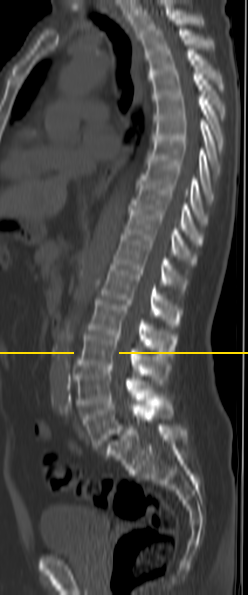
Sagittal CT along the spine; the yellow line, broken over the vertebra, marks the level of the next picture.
The line crosses the L3 vertebral body.
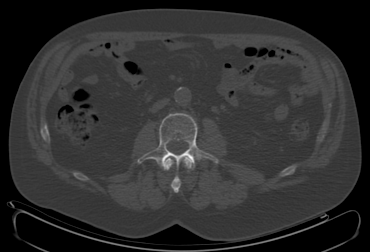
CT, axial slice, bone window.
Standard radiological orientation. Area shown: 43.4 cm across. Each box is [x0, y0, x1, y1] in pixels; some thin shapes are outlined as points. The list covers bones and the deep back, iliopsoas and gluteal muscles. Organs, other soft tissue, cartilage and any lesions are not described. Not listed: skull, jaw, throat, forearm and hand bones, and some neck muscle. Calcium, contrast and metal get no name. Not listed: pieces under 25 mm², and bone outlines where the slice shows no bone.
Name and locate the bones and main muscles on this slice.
The part of L2 is at [171, 177, 180, 192] and [163, 159, 172, 168] and [184, 157, 190, 164]. L3 at outline 170,114 185,114 192,118 196,125 195,145 213,156 217,162 208,158 191,162 186,155 177,165 176,159 169,155 162,166 153,158 138,163 138,159 158,147 160,125. Left rib 12: [280, 165, 296, 176]. Right rib 11: [41, 125, 49, 141]. The right rib 12 is at [73, 172, 87, 180]. The left paraspinal muscles are at [184, 164, 243, 207]. The right paraspinal muscles are at [112, 165, 169, 207]. Left psoas muscle: [201, 119, 224, 155]. Right psoas muscle: [134, 123, 154, 154].